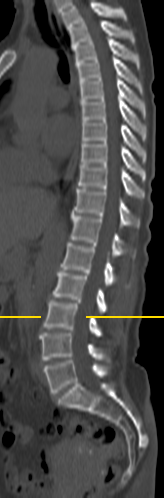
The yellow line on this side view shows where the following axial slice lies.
The line runs through the body of L3.
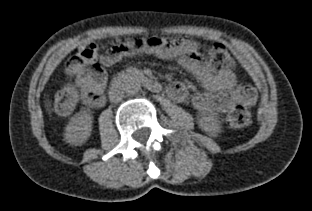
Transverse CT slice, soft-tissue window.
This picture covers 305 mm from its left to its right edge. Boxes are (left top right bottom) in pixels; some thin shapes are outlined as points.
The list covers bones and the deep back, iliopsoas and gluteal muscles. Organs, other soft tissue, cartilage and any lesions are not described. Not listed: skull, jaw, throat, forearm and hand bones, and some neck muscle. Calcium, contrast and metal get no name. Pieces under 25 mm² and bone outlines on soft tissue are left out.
Structures:
- Part of L2: (147 163 158 178) and (132 151 137 158) and (155 143 160 148)
- L3: (102 99 171 159)
- Left paraspinal muscles: (159 137 207 181)
- Right paraspinal muscles: (88 159 146 185)
- Left psoas muscle: (161 99 191 127)
- Right psoas muscle: (99 111 117 147)